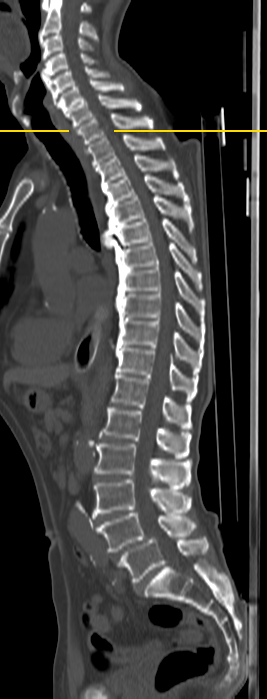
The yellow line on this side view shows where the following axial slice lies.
The slice is at T1.
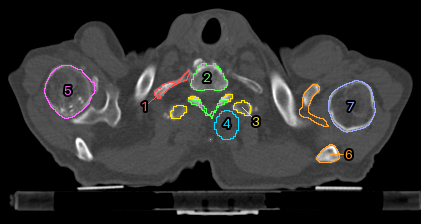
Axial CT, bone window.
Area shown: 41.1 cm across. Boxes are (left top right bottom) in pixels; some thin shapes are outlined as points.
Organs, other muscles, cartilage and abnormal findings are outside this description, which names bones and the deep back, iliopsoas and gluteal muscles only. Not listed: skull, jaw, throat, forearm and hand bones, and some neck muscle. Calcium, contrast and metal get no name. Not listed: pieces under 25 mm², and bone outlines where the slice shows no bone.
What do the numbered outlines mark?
1: right rib
2: T1 vertebra
3: T2 vertebra
4: left deep back muscles
5: right humerus
6: left scapula
7: left humerus
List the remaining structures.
Part of C7: (194 59 204 65)
Left clavicle: (271 71 312 128)
Right clavicle: (134 64 154 101)
Right scapula: (67 90 120 126) and (75 137 92 160)
Right deep back muscles: (177 110 203 138)
Right rib: (163 105 174 117)
Left ribs: (236 77 262 93) and (248 102 256 110)